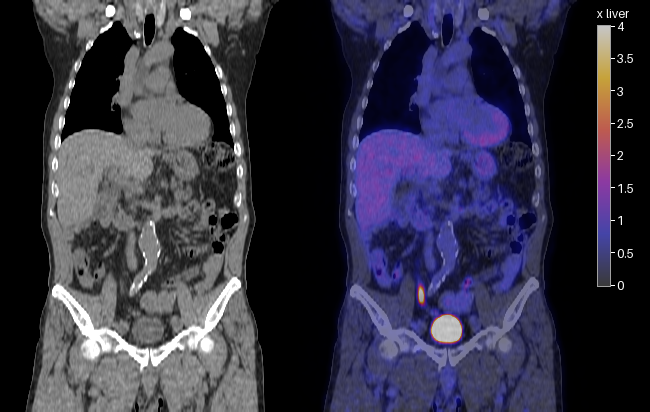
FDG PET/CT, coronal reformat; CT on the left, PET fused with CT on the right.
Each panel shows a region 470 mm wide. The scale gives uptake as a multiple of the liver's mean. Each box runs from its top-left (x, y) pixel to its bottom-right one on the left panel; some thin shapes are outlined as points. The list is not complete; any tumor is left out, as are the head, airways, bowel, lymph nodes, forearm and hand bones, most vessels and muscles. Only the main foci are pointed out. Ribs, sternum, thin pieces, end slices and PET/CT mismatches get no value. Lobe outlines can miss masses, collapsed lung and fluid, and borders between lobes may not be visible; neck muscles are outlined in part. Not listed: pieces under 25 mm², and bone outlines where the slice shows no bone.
The plane lies in the middle of the trunk.
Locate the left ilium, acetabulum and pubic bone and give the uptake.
Outline (232, 278) (236, 278) (239, 281) (239, 286) (230, 293) (222, 314) (214, 327) (210, 327) (209, 330) (205, 330) (201, 334) (195, 349) (189, 349) (188, 345) (186, 349) (179, 349) (179, 346) (175, 345) (174, 349) (164, 355) (157, 364) (152, 364) (150, 350) (157, 350) (158, 346) (168, 346) (175, 337) (178, 337) (183, 331) (187, 331) (188, 328) (205, 330) (208, 312) (215, 305); mean uptake 0.3 times the liver's.
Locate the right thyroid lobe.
At (136, 3) to (143, 21).
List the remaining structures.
Portal and splenic vein: (108, 169) to (135, 189) and (171, 181) to (176, 189); mean uptake 0.7 times the liver's
Left iliac vein: (171, 315) to (182, 330); mean uptake 0.5 times the liver's
Left ribs: (184, 28) to (196, 36) and (205, 47) to (209, 55) and (216, 69) to (221, 77) and (221, 84) to (226, 93) and (227, 106) to (231, 114) and (229, 125) to (234, 133) and (235, 144) to (239, 155) and (238, 165) to (242, 177) and (235, 194) to (240, 202)
Liver: (57, 131) to (154, 227); here 1.1 times the whole liver's mean
Left atrium: (134, 100) to (173, 130); mean uptake 0.8 times the liver's
Right clavicle: (106, 6) to (113, 15)
Right middle lobe: (65, 94) to (120, 121); mean uptake 0.2 times the liver's
Left iliac artery: (169, 290) to (176, 299)
Pulmonary artery: (143, 69) to (168, 93); mean uptake 0.7 times the liver's
Left gluteus medius: (236, 309) to (246, 327)
Right upper lobe: (70, 22) to (131, 102); mean uptake 0.2 times the liver's
Right iliac artery: (131, 268) to (149, 292) and (113, 321) to (117, 327)
Left ventricle: (163, 109) to (203, 139); mean uptake 0.8 times the liver's
Left iliopsoas: (177, 287) to (223, 324) and (204, 350) to (224, 377); mean uptake 0.2 times the liver's
Left thyroid lobe: (156, 0) to (165, 27)
Inferior vena cava: (125, 231) to (137, 267) and (127, 134) to (146, 149) and (128, 200) to (137, 211)
Right femur: (81, 337) to (99, 358)
Aorta: (139, 222) to (159, 267) and (142, 44) to (173, 65); mean uptake 0.7 times the liver's
Left upper lobe: (172, 28) to (231, 146); mean uptake 0.2 times the liver's
Left gluteus minimus: (224, 297) to (238, 336); mean uptake 0.3 times the liver's
Left clavicle: (180, 9) to (190, 18)
Urinary bladder: (132, 318) to (162, 342); peak above 4 times the liver's mean, the top of the scale
Myocardium: outline (179, 103) (193, 103) (194, 106) (199, 106) (208, 115) (210, 122) (209, 136) (203, 139) (198, 146) (168, 146) (162, 139) (163, 131) (170, 140) (194, 140) (204, 130) (204, 122) (198, 112) (192, 111) (191, 108) (176, 108)
Right lower lobe: (62, 115) to (122, 139); mean uptake 0.4 times the liver's
Pancreas: (174, 184) to (191, 202); mean uptake 0.7 times the liver's
Right ilium, acetabulum and pubic bone: outline (56, 284) (66, 290) (77, 305) (86, 312) (94, 331) (101, 331) (102, 328) (105, 328) (106, 331) (114, 331) (116, 336) (124, 340) (128, 346) (136, 346) (137, 350) (147, 350) (146, 364) (143, 364) (142, 367) (141, 362) (133, 358) (127, 349) (118, 349) (117, 352) (103, 352) (98, 342) (94, 342) (91, 336) (86, 336) (85, 333) (82, 333) (65, 303) (53, 296) (52, 290); mean uptake 0.5 times the liver's
Left femur: (199, 337) to (213, 352)
Gallbladder: (95, 190) to (108, 211)
Right iliac vein: (116, 321) to (127, 333)
Right atrium: (124, 119) to (151, 139); mean uptake 0.7 times the liver's
Stomach: (163, 150) to (198, 180); mean uptake 0.9 times the liver's
Right gluteus minimus: (57, 303) to (70, 330); mean uptake 0.4 times the liver's
Right ribs: (100, 22) to (111, 33) and (87, 41) to (92, 49) and (75, 62) to (80, 71) and (69, 81) to (74, 90) and (65, 97) to (69, 108) and (59, 119) to (64, 127) and (55, 137) to (59, 149) and (52, 159) to (56, 171) and (52, 181) to (58, 196)
Right iliopsoas: (73, 281) to (114, 327) and (70, 359) to (91, 380); mean uptake 0.4 times the liver's
Further areas of uptake in the abdomen or pelvis: (120, 287) to (126, 305); peak above 4 times the liver's mean, the top of the scale.